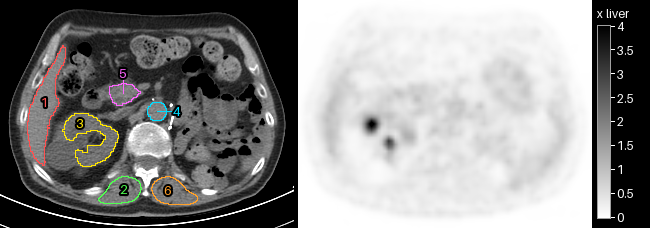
FDG PET/CT, transverse slice; CT on the left, PET in inverted gray scale on the right.
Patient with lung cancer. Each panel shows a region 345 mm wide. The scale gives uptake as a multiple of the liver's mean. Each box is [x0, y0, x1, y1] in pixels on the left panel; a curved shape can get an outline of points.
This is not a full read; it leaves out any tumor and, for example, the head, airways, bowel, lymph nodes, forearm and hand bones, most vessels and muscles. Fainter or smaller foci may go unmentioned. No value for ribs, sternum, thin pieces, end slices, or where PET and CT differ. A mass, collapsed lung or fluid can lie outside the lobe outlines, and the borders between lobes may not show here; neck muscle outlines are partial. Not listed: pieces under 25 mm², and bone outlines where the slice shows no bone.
Abdomen.
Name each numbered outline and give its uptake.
1: liver, mean uptake on this slice 0.7 times the whole liver's mean
2: right deep back muscles, mean uptake 0.3 times the liver's
3: right kidney, mean uptake 1.3 times the liver's
4: aorta, mean uptake 0.8 times the liver's
5: pancreas, mean uptake 0.8 times the liver's
6: left deep back muscles, mean uptake 0.3 times the liver's
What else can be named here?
Spleen: [246, 161, 254, 167]
Inferior vena cava: [120, 107, 128, 111]
Vertebrae (parts of two levels): [128, 122, 167, 142] and outline 139,168 145,171 156,170 156,176 149,180 146,187 146,195 143,194 145,183 140,176 136,175
Right ribs: [32, 74, 41, 87] and [20, 109, 26, 123] and [34, 165, 51, 182] and [85, 188, 100, 194]
Left ribs: [250, 66, 258, 73] and [258, 85, 266, 97] and [266, 113, 273, 125] and [252, 159, 263, 174] and [202, 190, 215, 194]
Increased uptake in or close to the right kidney lies at [67, 118, 79, 132] and [88, 138, 95, 147]; brightest of these: peak above 4 times the liver's mean, the top of the scale.